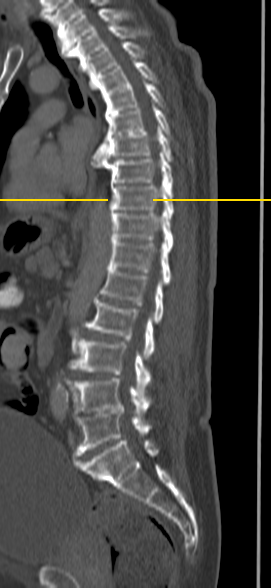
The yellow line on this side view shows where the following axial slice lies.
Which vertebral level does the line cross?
Level: T10.
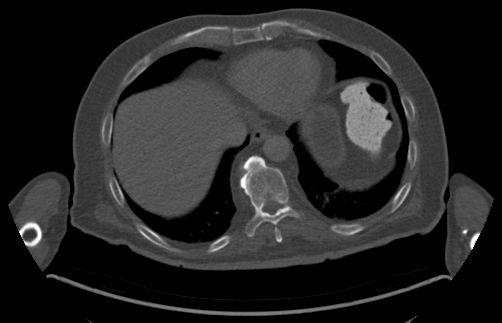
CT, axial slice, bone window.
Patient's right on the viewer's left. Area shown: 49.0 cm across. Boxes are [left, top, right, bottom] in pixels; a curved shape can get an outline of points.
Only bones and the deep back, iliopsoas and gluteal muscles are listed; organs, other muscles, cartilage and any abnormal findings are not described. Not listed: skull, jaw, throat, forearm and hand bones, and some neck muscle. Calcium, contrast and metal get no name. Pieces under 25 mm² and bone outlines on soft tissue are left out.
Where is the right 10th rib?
At [209, 235, 230, 251].
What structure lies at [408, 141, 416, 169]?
Left 8th rib.
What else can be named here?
Left 10th rib: [331, 224, 362, 234]
Left 6th rib: [371, 53, 390, 74]
Left deep back muscles: [282, 221, 322, 238]
Right 7th rib: [101, 118, 111, 144]
Right 9th rib: [138, 225, 181, 252]
Left 9th rib: [389, 184, 410, 212]
Sternum: [232, 27, 264, 44]
Right humerus: [19, 220, 42, 247]
Right deep back muscles: [234, 225, 273, 249]
Left 7th rib: [402, 96, 414, 120]
Right 6th rib: [123, 56, 148, 84]
Right 8th rib: [109, 178, 124, 206]
T10 vertebra: [240, 156, 304, 235]
Part of T9: [275, 227, 281, 241]